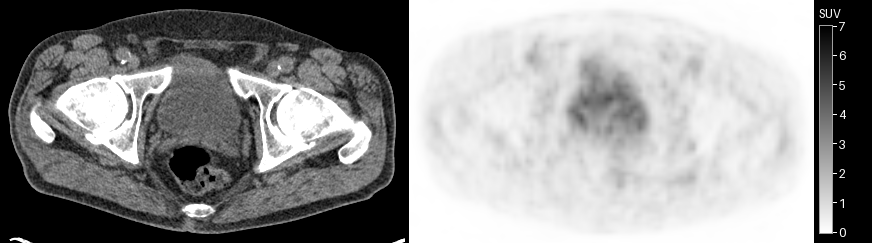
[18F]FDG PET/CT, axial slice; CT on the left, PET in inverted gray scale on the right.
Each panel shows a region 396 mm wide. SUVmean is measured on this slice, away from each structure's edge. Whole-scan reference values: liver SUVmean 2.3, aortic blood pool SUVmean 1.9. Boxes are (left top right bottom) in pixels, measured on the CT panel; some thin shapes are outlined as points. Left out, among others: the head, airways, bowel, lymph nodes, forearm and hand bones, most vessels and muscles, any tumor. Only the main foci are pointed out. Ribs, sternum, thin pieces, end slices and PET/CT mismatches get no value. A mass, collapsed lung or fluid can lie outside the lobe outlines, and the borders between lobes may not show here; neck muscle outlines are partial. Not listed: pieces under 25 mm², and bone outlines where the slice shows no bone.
Pelvic level.
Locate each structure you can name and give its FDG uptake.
| Structure | Location | Uptake |
|---|---|---|
| urinary bladder | (157 68 240 132) and (174 54 202 65) | peak SUV 4.8 in this picture |
| left femoral artery | (279 57 292 71) | - |
| right femoral artery | (116 48 129 62) | - |
| left femoral vein | (267 62 280 76) | - |
| right femoral vein | (129 55 138 67) | - |
| left gluteus maximus | (224 159 378 219) | SUVmean 0.7 |
| right gluteus maximus | outline 27,140 129,177 160,194 168,203 168,211 158,215 92,191 52,181 42,175 30,158 25,148 | SUVmean 0.6 |
| left iliopsoas | (298 60 335 96) | SUVmean 0.8 |
| right iliopsoas | (82 48 111 70) | SUVmean 0.8 |
| left acetabulum, superior pubic ramus and ischium | outline 228,68 274,84 290,85 289,92 283,93 270,108 270,120 310,147 270,169 257,172 263,156 259,102 255,97 242,97 234,90 | SUVmean 1.0 |
| right acetabulum, superior pubic ramus and ischium | outline 164,67 172,67 169,84 161,92 150,93 141,105 136,131 136,163 121,158 103,144 87,140 91,131 106,130 130,118 133,110 131,96 111,80 114,74 147,73 | SUVmean 1.0 |
| coccyx or lowest sacrum | (184 205 212 216) | - |
| left femur | (276 87 371 163) | SUVmean 0.5 |
| right femur | (48 77 127 134) and (30 104 53 142) | SUVmean 0.5 |
Increased uptake in or close to the urinary bladder lies at (174 99 180 104), (190 94 204 103) and (207 92 218 99); brightest of these: peak SUV 4.8 in this picture.